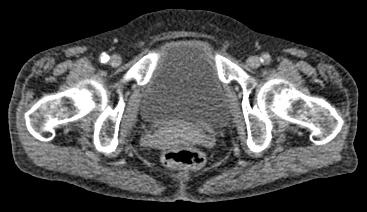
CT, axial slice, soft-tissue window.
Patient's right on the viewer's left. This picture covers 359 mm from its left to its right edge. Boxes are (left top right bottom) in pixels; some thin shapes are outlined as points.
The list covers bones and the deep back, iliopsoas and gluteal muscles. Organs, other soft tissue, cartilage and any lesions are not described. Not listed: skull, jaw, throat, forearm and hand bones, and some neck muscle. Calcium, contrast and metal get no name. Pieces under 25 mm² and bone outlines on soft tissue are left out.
Pelvis.
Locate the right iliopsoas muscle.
At (70 58 95 77).
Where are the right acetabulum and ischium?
At (93 93 123 152).
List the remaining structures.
Right femur: (25 79 106 141)
Right superior pubic ramus: (124 53 158 84)
Right gluteus maximus: outline 26,140 83,152 110,165 145,175 159,188 149,193 46,167 29,156 24,147
Left acetabulum, superior pubic ramus and ischium: outline 213,54 226,57 255,82 249,93 250,105 261,108 272,120 269,144 260,152 253,152 248,147 242,87 236,81 224,82 217,76 211,58
Left femur: (257 78 342 144)
Left iliopsoas muscle: (277 60 303 87)
Left gluteus maximus: (204 148 337 191)